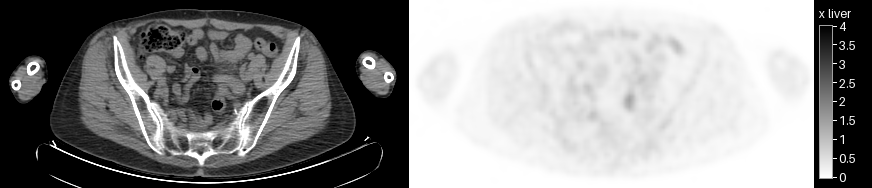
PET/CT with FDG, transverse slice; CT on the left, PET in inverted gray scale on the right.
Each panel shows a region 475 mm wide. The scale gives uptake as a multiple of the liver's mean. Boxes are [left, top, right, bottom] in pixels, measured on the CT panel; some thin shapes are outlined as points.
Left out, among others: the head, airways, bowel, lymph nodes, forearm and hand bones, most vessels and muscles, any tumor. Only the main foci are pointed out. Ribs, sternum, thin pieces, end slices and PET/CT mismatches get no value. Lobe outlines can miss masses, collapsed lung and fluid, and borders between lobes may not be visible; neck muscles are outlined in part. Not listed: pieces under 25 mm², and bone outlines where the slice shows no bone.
The slice passes through the pelvis.
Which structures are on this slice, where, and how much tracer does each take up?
Right iliac artery: [167, 66, 174, 72]. The left iliac vein is at [241, 72, 249, 82]. Right iliac vein: [158, 78, 165, 89]. Left deep back muscles at [209, 155, 230, 166]. Right deep back muscles at [170, 155, 196, 166]. Left gluteus maximus outline 319,112 324,114 324,122 315,132 262,156 249,157 275,131: mean uptake 0.2 times the liver's. Right gluteus maximus, outline 83,103 106,113 166,161 147,156 93,130 83,118, mean uptake 0.3 times the liver's. Left gluteus medius outline 312,50 319,53 323,64 326,89 323,104 311,111 297,113 266,130 274,112 305,76: mean uptake 0.2 times the liver's. The right gluteus medius is at [81, 45, 136, 125], mean uptake 0.3 times the liver's. The left gluteus minimus is at outline 303,44 311,47 304,76 290,92 282,96 296,74 299,49, mean uptake 0.2 times the liver's. Right gluteus minimus: outline 106,41 110,45 115,74 126,97 115,88 108,76 102,52 103,43. The left iliopsoas is at [246, 35, 294, 89], mean uptake 0.3 times the liver's. Right iliopsoas, [120, 35, 164, 89], mean uptake 0.3 times the liver's. Left ilium outline 298,37 295,73 275,99 255,144 241,155 242,124 247,105 276,83: mean uptake 0.4 times the liver's. Right ilium, outline 114,37 120,45 130,76 152,104 152,111 159,124 160,153 148,144 130,96 116,74, mean uptake 0.5 times the liver's. Sacrum outline 154,104 177,130 193,133 227,128 235,120 235,112 246,105 241,121 239,149 229,153 211,154 202,164 188,154 171,153 162,147 161,126 153,109: mean uptake 0.4 times the liver's.